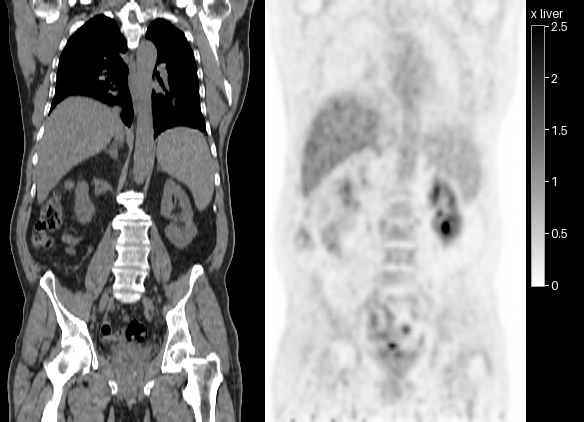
[18F]FDG PET/CT, coronal view; left: CT; right: PET, darker meaning more uptake.
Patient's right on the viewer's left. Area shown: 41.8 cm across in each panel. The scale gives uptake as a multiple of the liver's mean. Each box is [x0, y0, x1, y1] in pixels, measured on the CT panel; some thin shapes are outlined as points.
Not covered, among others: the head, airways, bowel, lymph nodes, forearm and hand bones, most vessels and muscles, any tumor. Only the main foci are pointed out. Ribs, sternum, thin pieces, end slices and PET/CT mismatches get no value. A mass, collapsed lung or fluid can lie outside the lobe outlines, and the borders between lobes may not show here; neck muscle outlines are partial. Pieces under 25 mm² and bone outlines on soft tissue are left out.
The plane lies in the middle of the trunk.
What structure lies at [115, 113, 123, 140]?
IVC.
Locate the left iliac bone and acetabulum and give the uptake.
Outline 194,266 201,266 202,274 194,281 190,296 184,306 185,321 193,352 190,352 189,355 186,355 185,352 176,353 176,362 183,363 179,371 162,371 162,359 169,337 167,313 170,312 170,309 174,309 188,293 189,281; about 0.5 x liver.
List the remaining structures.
Liver: [37, 97, 117, 202] and [128, 134, 130, 137]; mean uptake on this slice 1.1 times the whole liver's mean
Spleen: [157, 128, 213, 208]; about 0.7 x liver
Pulmonary artery: [162, 69, 166, 80]
Right ribs: [105, 13, 112, 18] and [69, 22, 82, 33] and [59, 41, 66, 49] and [53, 59, 57, 68] and [50, 75, 55, 83] and [49, 88, 54, 96] and [44, 103, 49, 115] and [37, 128, 42, 140] and [33, 153, 36, 165] and [31, 184, 34, 196]
Right clavicle: [81, 0, 89, 2]
Upper lobe of the right lung: [58, 16, 125, 74]; about 0.3 x liver
Right gluteus minimus: [42, 297, 57, 352]; about 0.4 x liver
Left ischiopubic ramus and ischium: [143, 381, 153, 393]
Lower lobe of the left lung: [155, 66, 206, 133]; about 0.3 x liver
Left gluteus minimus: [186, 306, 207, 352]; about 0.3 x liver
Right scapula: [47, 16, 57, 24] and [69, 0, 74, 5]
Left ribs: [148, 13, 176, 21] and [143, 25, 145, 30] and [185, 31, 191, 40] and [194, 50, 199, 62] and [197, 69, 202, 77] and [200, 88, 204, 96] and [201, 103, 205, 115] and [206, 122, 210, 133] and [212, 144, 215, 155] and [215, 175, 219, 183]
Middle lobe of the right lung: [57, 72, 93, 80]
Sacrum: [115, 294, 139, 302]
Bladder: [112, 347, 134, 352]
Left gluteus medius: [194, 275, 224, 349]; about 0.3 x liver
Left scapula: outline 189,3 195,3 196,8 202,9 202,12 210,22 216,22 219,25 218,46 215,50 216,58 199,16 194,15 193,18 189,18 186,12 186,6 and [224, 81, 230, 102]; about 0.3 x liver
Lower lobe of the right lung: outline 120,56 127,69 127,87 133,109 130,124 125,124 122,121 121,105 117,105 116,102 114,105 108,105 107,102 94,99 93,96 84,96 83,93 71,93 70,96 64,96 51,108 57,81 66,81 67,78 91,78 94,72 99,72 101,69 101,74 98,77 101,81 109,81 110,84 115,75 113,71 107,71 105,66 111,66; about 0.4 x liver
Left clavicle: [177, 0, 193, 5]
Left kidney: [161, 178, 196, 246]; about 1.2 x liver
Left humerus: [203, 0, 230, 24]; about 0.1 x liver
Right adrenal: [107, 144, 117, 158]
Right iliac vein: [99, 291, 109, 308]
Left paraspinal muscles: [137, 0, 152, 8]
Right humerus: [33, 0, 60, 18]; about 0.2 x liver
Right paraspinal muscles: [110, 0, 125, 8]
Left iliopsoas muscle: [151, 228, 185, 305]; about 0.2 x liver
Left femur: [173, 347, 221, 421]; about 0.4 x liver
Right iliac bone and acetabulum: outline 46,272 51,272 53,275 57,299 68,309 72,316 84,322 96,356 96,368 93,368 90,356 83,352 80,346 61,346 62,331 61,325 57,321 56,309 40,283 40,278; about 0.5 x liver
Aorta: [134, 41, 156, 183]; about 0.8 x liver
Vertebrae (parts of 8 levels): [121, 0, 139, 12] and [137, 9, 155, 21] and outline 116,13 127,13 127,21 129,24 139,25 139,27 126,27 124,30 122,27 123,22 119,16 116,15 and [125, 28, 140, 46] and [127, 191, 140, 196] and [117, 200, 147, 218] and [114, 222, 150, 243] and [115, 247, 149, 268] and [113, 269, 146, 290]; about 0.7 x liver
Right ischiopubic ramus: [109, 381, 117, 393]
Upper lobe of the left lung: [145, 19, 196, 77]; about 0.3 x liver
Right kidney: [75, 181, 94, 224]; about 1.1 x liver
Left iliac vein: [143, 297, 153, 312]
Right gluteus medius: [23, 291, 45, 352]; about 0.3 x liver
Right femur: [42, 344, 90, 421]; about 0.3 x liver
Right iliopsoas muscle: outline 106,231 109,231 113,238 115,255 109,274 96,294 87,318 82,321 81,318 76,318 72,312 69,312 69,309 58,299 57,284 60,284 60,287 64,291 68,291 69,294 82,294 86,290 88,266 94,253 97,252; about 0.3 x liver
On PET there is increased uptake at [125, 344, 128, 346], in or next to the bladder (up to 2.3 x liver). On PET there is increased uptake at [176, 222, 184, 233], in or next to the left kidney (peak above the display maximum of 2.5 x liver).